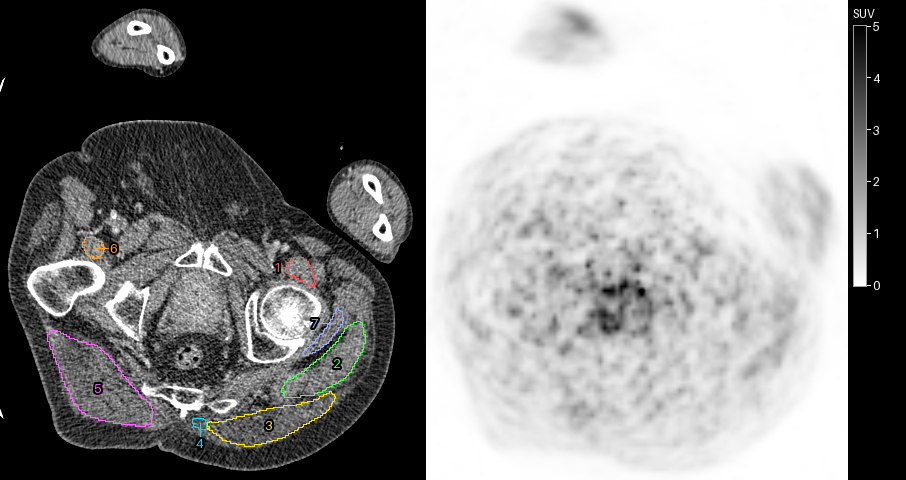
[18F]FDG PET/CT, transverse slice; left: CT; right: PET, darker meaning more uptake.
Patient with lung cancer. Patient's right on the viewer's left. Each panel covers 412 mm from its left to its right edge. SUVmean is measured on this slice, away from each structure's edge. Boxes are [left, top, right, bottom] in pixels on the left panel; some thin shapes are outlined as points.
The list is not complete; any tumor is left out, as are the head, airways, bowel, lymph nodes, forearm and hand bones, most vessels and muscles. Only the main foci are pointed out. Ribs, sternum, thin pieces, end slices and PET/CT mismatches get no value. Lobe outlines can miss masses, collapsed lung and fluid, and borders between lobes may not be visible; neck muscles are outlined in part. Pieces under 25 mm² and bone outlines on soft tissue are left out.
The slice passes through the pelvis.
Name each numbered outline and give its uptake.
1: left iliopsoas, SUVmean about 0.8
2: left gluteus medius, SUVmean about 1.1
3: left gluteus maximus, SUVmean about 0.6
4: left deep back muscles
5: right gluteus maximus, SUVmean about 0.8
6: right iliopsoas, SUVmean about 0.7
7: left gluteus minimus, SUVmean about 0.9
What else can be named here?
Left hip bone: [244, 293, 303, 363] and [204, 244, 231, 275]; SUVmean about 1.1
Right hip bone: [105, 287, 148, 340] and [175, 245, 203, 267]; SUVmean about 1.3
Sacrum: [142, 384, 237, 417]; SUVmean about 0.9
Left femur: [260, 284, 321, 338]; SUVmean about 1.0
Right femur: [27, 259, 105, 316] and [104, 292, 124, 322]; SUVmean about 0.7